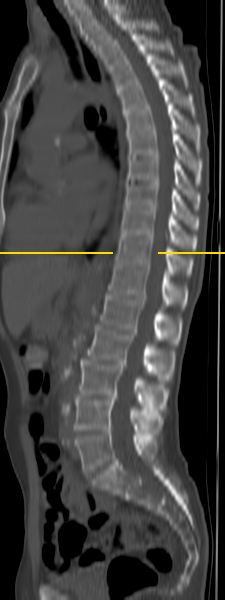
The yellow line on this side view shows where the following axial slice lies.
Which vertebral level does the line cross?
Level: T11.
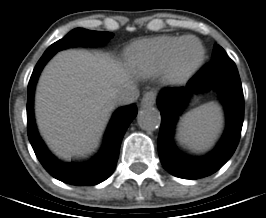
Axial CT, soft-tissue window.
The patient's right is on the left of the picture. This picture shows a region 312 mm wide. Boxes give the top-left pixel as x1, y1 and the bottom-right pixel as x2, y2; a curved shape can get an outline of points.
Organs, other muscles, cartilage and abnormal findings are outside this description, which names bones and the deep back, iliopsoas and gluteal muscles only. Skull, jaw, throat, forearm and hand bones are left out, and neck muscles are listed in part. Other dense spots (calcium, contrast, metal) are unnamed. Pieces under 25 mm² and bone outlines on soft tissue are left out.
Labeled structures:
- T11: x1=114 y1=133 x2=163 y2=187
- Left rib 7: x1=227 y1=49 x2=238 y2=62
- Left rib 8: x1=242 y1=83 x2=247 y2=99
- Left rib 9: x1=241 y1=121 x2=246 y2=136
- Left rib 10: x1=216 y1=160 x2=231 y2=176
- Left rib 11: x1=173 y1=178 x2=195 y2=184 and x1=155 y1=160 x2=157 y2=168
- Right rib 6: x1=46 y1=34 x2=58 y2=44
- Right rib 7: x1=24 y1=67 x2=31 y2=85
- Right rib 8: x1=22 y1=109 x2=26 y2=125
- Right rib 9: x1=28 y1=144 x2=35 y2=161
- Right rib 10: x1=52 y1=178 x2=70 y2=189
- Right rib 11: x1=95 y1=164 x2=121 y2=188
- Left paraspinal muscles: x1=143 y1=182 x2=185 y2=198
- Right paraspinal muscles: x1=97 y1=182 x2=135 y2=198